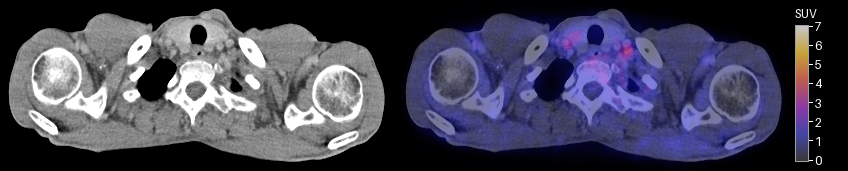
FDG PET/CT, transverse slice; CT on the left, PET fused with CT on the right.
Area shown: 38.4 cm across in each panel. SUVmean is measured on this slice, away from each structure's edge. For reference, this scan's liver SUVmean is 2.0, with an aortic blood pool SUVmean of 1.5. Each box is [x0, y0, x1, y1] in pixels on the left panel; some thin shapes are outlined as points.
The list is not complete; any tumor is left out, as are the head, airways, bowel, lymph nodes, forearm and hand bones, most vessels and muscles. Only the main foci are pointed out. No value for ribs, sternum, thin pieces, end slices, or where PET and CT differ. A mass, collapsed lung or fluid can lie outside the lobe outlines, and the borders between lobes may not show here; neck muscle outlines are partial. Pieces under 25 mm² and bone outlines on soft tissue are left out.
The slice passes through the thoracic inlet.
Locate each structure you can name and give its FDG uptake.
Anatomy and uptake:
- Right upper lobe: [139, 61, 175, 98]
- Left thyroid lobe: [198, 22, 221, 50]; SUVmean 1.3, below the liver
- Right thyroid lobe: [173, 24, 193, 51]; SUVmean 1.9, similar to the liver
- Left deep back muscles: [197, 108, 225, 135]; SUVmean 0.9
- Right deep back muscles: [156, 105, 187, 132]; SUVmean 0.6
- Left clavicle: [240, 39, 265, 70]; SUVmean 0.4
- Right clavicle: [126, 36, 149, 66]; SUVmean 0.3
- Left humerus: [312, 65, 363, 123]; SUVmean 0.4
- Right humerus: [31, 47, 80, 105]; SUVmean 0.4
- Left scapula: [284, 104, 325, 130] and [329, 131, 357, 148]; SUVmean 0.9
- Right scapula: [64, 87, 106, 119] and [30, 110, 56, 133]; SUVmean 0.8
- Vertebrae (parts of two levels): [180, 61, 213, 83] and outline 182,79 188,81 184,92 192,101 202,97 208,84 225,99 230,109 223,112 215,104 205,101 192,121 181,104 165,98 166,91 175,90; SUVmean 1.7
- Right ribs: [131, 68, 144, 80] and [168, 76, 177, 86] and [125, 90, 139, 100]
- Left ribs: [244, 75, 259, 87] and [220, 88, 255, 110]
Focal uptake in the lower neck or upper chest, left of the midline, at [226, 46, 234, 56]: peak SUV 3.4 in this picture.